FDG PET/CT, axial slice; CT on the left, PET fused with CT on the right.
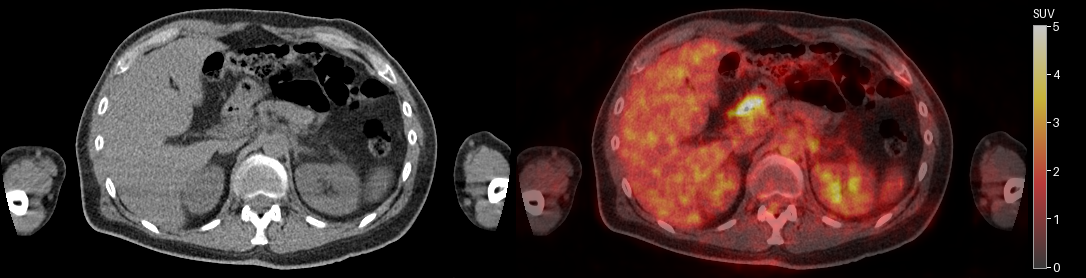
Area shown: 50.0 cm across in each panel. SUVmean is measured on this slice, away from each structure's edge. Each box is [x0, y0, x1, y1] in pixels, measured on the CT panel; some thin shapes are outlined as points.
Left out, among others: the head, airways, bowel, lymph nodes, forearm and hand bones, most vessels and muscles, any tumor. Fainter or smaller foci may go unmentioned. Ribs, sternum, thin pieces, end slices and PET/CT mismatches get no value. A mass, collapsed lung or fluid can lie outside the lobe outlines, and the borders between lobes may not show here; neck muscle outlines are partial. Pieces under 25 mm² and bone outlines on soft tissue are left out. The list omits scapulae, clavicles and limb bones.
Abdomen.
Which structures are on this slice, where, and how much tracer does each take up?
Left adrenal gland at [292, 141, 311, 157]. Left kidney, [295, 162, 359, 215], SUVmean 2.3, similar to the liver. Right kidney [181, 165, 223, 214]: SUVmean 2.2, similar to the liver. Liver, [104, 38, 225, 229], SUVmean 2.1. Pancreas [257, 101, 313, 127] and [238, 110, 253, 123]: SUVmean 1.1, below the liver. Spleen at [368, 168, 390, 198]. The stomach is at [229, 78, 262, 107], SUVmean 2.3; in or next to it: peak above SUV 5, the top of the scale. Aorta, [263, 135, 287, 157], SUVmean 2.1, similar to the liver. The inferior vena cava is at [218, 135, 245, 152], SUVmean 1.3, below the liver. Portal and splenic vein at [289, 122, 297, 132] and [232, 122, 239, 127]. Left deep back muscles [269, 216, 331, 251]: SUVmean 0.7. The right deep back muscles are at [197, 219, 253, 249], SUVmean 0.7. The vertebrae (parts of two levels) are at outline 255,155 267,156 279,162 287,175 285,184 281,183 280,176 271,167 246,161 and [260, 191, 282, 197] and [241, 205, 250, 220] and [272, 205, 282, 221] and [246, 210, 274, 243]. Right ribs: [118, 62, 125, 70] and [98, 98, 106, 114] and [95, 136, 102, 149] and [106, 178, 114, 195] and [141, 221, 157, 232] and [201, 221, 219, 229]. The left ribs are at [380, 65, 394, 81] and [403, 102, 410, 115] and [409, 130, 416, 143] and [403, 162, 410, 180] and [360, 213, 374, 226] and [306, 217, 325, 226].